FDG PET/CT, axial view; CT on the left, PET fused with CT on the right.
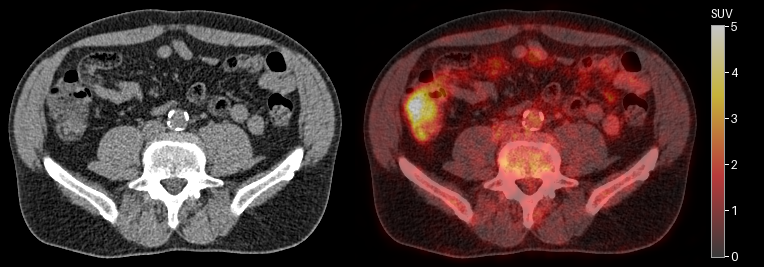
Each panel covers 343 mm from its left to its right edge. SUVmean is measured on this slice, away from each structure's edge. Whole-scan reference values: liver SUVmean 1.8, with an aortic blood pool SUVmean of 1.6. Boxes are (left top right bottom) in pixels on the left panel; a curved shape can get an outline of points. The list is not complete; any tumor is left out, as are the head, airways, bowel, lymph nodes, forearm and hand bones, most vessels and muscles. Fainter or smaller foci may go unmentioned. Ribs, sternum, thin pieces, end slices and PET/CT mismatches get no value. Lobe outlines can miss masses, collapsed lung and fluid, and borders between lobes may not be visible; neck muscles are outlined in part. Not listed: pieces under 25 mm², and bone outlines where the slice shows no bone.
Level of the iliac crests.
| Structure | Location | Uptake |
|---|---|---|
| aorta | (175 115 183 123) | - |
| left common iliac artery | (177 121 187 129) | - |
| left deep back muscles | (181 198 230 241) | SUVmean about 0.8 |
| right deep back muscles | (121 199 167 243) | SUVmean about 0.9 |
| left gluteus medius | (255 188 282 204) | - |
| right gluteus medius | (57 187 97 217) | - |
| left psoas | (203 124 250 172) | SUVmean about 0.9 |
| right psoas | (94 127 142 178) | SUVmean about 0.9 |
| right iliacus | (89 182 99 187) | - |
| left ilium | outline 298,147 302,147 302,158 291,178 283,178 261,191 235,215 231,204 238,190 273,172 | SUVmean about 1.4 |
| right ilium | outline 44,156 77,181 111,199 117,210 116,221 112,223 104,218 85,197 51,177 44,167 | SUVmean about 1.5 |
| vertebra | (129 141 222 226) | SUVmean about 2.0 |
There is also increased uptake at (53 94 69 122) (peak over SUV 5, where the scale ends), outside the named organs.